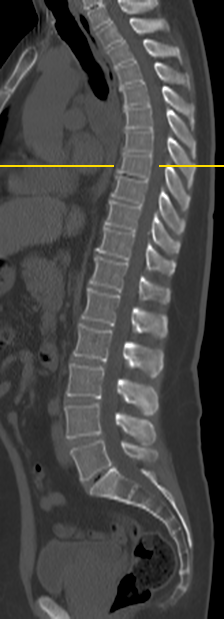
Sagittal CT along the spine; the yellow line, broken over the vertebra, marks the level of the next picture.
The slice is at T8.
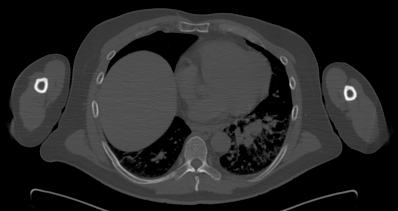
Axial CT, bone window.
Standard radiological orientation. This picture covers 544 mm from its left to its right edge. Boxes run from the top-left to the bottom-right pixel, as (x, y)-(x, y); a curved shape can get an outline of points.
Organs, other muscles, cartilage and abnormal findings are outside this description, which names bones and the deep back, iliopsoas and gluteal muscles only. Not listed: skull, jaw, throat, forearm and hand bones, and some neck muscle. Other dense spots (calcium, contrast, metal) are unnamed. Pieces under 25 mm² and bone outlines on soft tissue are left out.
| Structure | Location |
|---|---|
| part of T7 | (196, 177)-(198, 190) |
| T8 | (174, 136)-(220, 179) |
| left rib 5 | (280, 56)-(287, 64) |
| left rib 6 | (290, 76)-(294, 88) |
| left rib 7 | (292, 104)-(298, 119) |
| left rib 8 | outline (285, 145) (287, 145) (287, 147) (282, 157) (266, 175) (257, 180) (248, 180) (258, 177) (267, 170) |
| right rib 5 | (107, 51)-(114, 58) |
| right rib 6 | (97, 71)-(102, 82) |
| right rib 7 | (91, 100)-(97, 116) |
| right rib 8 | outline (102, 140) (118, 163) (136, 178) (150, 180) (159, 179) (175, 171) (174, 174) (172, 177) (157, 182) (135, 182) (113, 165) (102, 145) |
| sternum | (180, 22)-(209, 31) |
| left humerus | (343, 85)-(356, 100) |
| right humerus | (33, 77)-(48, 93) |
| left paraspinal muscles | (200, 176)-(233, 191) |
| right paraspinal muscles | (163, 174)-(193, 190) |